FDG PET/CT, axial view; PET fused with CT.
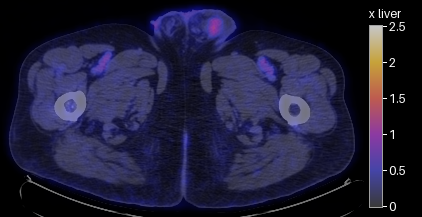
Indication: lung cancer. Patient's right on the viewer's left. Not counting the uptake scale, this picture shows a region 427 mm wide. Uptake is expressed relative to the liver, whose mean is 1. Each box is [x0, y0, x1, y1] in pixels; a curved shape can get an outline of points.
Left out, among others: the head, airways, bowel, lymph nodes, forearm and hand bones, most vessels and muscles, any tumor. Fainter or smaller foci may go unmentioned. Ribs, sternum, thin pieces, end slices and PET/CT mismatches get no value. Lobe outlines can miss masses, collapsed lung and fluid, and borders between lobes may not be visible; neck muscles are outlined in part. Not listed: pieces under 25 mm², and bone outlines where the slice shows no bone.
Level of the upper thighs, below the pelvic bones.
Left gluteus maximus [233, 135, 308, 186]: about 0.2 x liver. Right gluteus maximus, [56, 135, 138, 181], about 0.2 x liver. Left femur, [279, 94, 309, 125], about 0.2 x liver. Right femur [54, 91, 85, 121]: about 0.3 x liver.